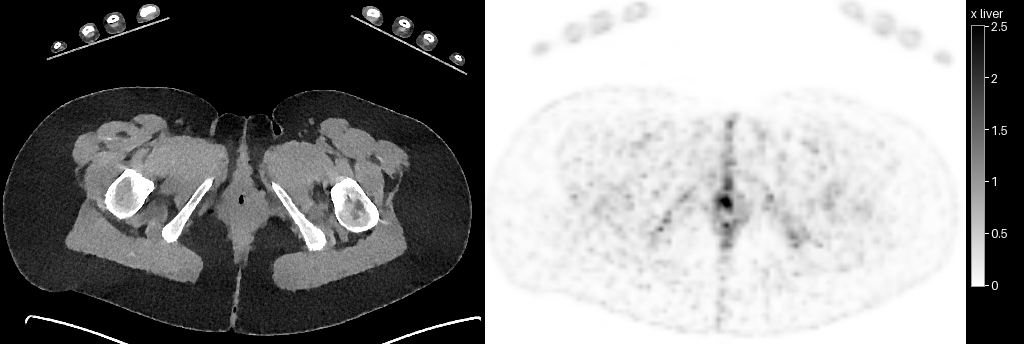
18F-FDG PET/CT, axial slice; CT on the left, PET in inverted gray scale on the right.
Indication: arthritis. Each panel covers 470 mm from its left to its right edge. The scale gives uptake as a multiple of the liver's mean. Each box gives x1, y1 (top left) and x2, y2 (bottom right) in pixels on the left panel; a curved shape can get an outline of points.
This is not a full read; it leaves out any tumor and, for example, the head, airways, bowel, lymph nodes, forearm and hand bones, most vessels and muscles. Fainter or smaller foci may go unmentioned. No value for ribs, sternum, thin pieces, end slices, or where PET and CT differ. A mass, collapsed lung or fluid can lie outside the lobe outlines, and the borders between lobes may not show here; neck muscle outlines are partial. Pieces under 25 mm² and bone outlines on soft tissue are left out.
Pelvis.
The left gluteus maximus is at x1=277 y1=224 x2=399 y2=288, mean uptake 0.2 times the liver's. The right gluteus maximus is at x1=81 y1=213 x2=199 y2=278, mean uptake 0.2 times the liver's. Left iliopsoas: x1=334 y1=162 x2=348 y2=175. Left inferior pubic (ischiopubic) ramus and ischium outline 273,183 280,186 297,210 323,232 324,245 320,250 310,250 295,221 272,190: mean uptake 0.7 times the liver's. The right inferior pubic (ischiopubic) ramus and ischium are at outline 206,180 211,180 208,190 195,204 178,236 167,242 163,229, mean uptake 0.8 times the liver's. Left femur, x1=330 y1=177 x2=378 y2=231, mean uptake 0.4 times the liver's. The right femur is at x1=104 y1=168 x2=152 y2=217, mean uptake 0.4 times the liver's.
There is increased uptake outside the named organs at x1=234 y1=197 x2=245 y2=207 (peak above 2.5 times the liver's mean, the top of the scale).